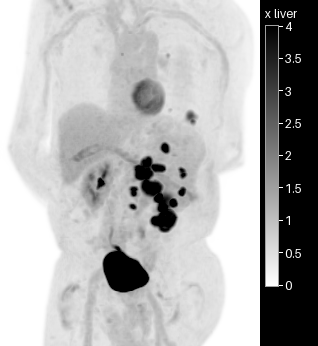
FDG PET of the trunk, maximum intensity projection, seen from 25° left of the front (left anterior oblique), from the shoulders to the upper thighs; darker means more uptake.
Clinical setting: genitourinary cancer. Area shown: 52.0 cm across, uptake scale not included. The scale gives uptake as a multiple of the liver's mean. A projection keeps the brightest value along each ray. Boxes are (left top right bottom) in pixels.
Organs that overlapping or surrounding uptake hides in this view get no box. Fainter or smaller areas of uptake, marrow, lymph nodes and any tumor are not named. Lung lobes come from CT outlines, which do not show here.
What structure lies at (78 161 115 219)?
Right kidney, peak over 4 x liver, where the scale ends.
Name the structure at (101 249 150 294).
Urinary bladder, peak over 4 x liver, where the scale ends.
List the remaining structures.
Heart: (101 67 166 123); peak uptake 3.0 times the liver's mean
Liver: (55 103 146 197); projected value about 1.2 x the liver's mean
Focal uptake over the spleen, at (159 142 169 154): peak over 4 x liver, where the scale ends. There is a focus of increased uptake over the left lower lobe (peak uptake 2.9 times the liver's mean), at (184 110 195 124).
Further increased uptake at (177 186 186 196), (128 203 137 210) and (111 244 121 250) (highest among them: peak over 4 x liver, where the scale ends) lies outside the named organs, though on this projection it may overlap them. There is also increased uptake at (149 188 178 232), (132 155 164 197) and (177 166 187 178) on this projection (highest among them: peak over 4 x liver, where the scale ends).